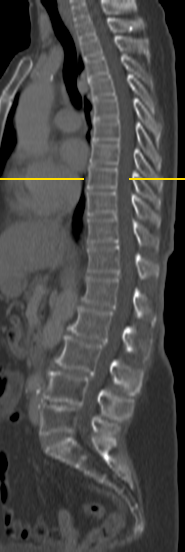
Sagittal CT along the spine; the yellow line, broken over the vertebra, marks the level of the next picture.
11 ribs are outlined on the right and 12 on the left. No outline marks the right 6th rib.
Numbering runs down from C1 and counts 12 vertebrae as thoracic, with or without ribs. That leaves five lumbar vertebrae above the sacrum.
The line runs through the body of T9.
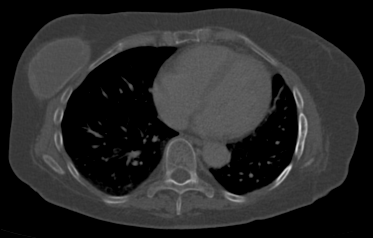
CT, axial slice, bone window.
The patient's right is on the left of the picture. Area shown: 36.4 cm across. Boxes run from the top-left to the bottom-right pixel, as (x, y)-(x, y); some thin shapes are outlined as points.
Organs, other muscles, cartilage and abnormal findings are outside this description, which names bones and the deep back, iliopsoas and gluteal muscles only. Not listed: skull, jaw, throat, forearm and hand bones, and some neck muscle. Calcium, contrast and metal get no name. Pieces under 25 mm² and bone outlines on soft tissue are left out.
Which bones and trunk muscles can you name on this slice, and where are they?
[{"structure": "part of T8", "location": "(177, 197)-(181, 213)"}, {"structure": "T9 vertebra", "location": "(148, 138)-(213, 197)"}, {"structure": "left 4th rib", "location": "(248, 41)-(276, 65)"}, {"structure": "left 5th rib", "location": "(294, 87)-(302, 109)"}, {"structure": "left 6th rib", "location": "(299, 118)-(305, 139)"}, {"structure": "left 7th rib", "location": "(296, 138)-(306, 157)"}, {"structure": "left 8th rib", "location": "(269, 164)-(290, 189)"}, {"structure": "left 9th rib", "location": "(223, 190)-(244, 202)"}, {"structure": "right 4th rib", "location": "(89, 47)-(117, 69)"}, {"structure": "right 5th rib", "location": "(54, 109)-(62, 123) and (62, 89)-(71, 102)"}, {"structure": "right 7th rib", "location": "(54, 132)-(62, 151)"}, {"structure": "right 8th rib", "location": "(68, 163)-(82, 183)"}, {"structure": "right 9th rib", "location": "(105, 195)-(128, 202)"}, {"structure": "sternum", "location": "(175, 31)-(198, 42)"}, {"structure": "right scapula", "location": "(44, 156)-(60, 171)"}, {"structure": "left deep back muscles", "location": "(183, 194)-(224, 211)"}, {"structure": "right deep back muscles", "location": "(136, 194)-(175, 213)"}]